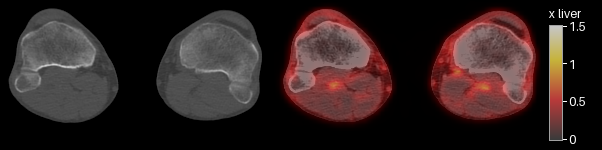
FDG PET/CT, axial view (bone window); CT on the left, PET fused with CT on the right.
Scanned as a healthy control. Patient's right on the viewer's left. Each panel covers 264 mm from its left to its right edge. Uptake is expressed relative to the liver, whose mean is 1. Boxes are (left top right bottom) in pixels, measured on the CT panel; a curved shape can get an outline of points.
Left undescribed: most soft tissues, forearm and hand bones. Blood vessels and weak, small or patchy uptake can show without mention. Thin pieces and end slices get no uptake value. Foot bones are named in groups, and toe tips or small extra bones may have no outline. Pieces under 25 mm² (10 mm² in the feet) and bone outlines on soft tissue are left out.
Knee region.
[{"structure": "left fibula", "location": "(228 83 252 103)", "uptake": "about 0.1 x liver"}, {"structure": "right fibula", "location": "(14 69 41 92)", "uptake": "about 0.2 x liver"}, {"structure": "left tibia", "location": "(179 23 257 84)", "uptake": "about 0.1 x liver"}, {"structure": "right tibia", "location": "(21 21 96 73)", "uptake": "about 0.1 x liver"}]